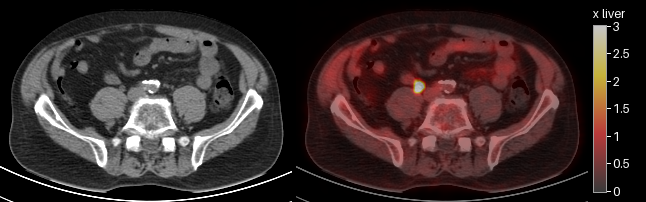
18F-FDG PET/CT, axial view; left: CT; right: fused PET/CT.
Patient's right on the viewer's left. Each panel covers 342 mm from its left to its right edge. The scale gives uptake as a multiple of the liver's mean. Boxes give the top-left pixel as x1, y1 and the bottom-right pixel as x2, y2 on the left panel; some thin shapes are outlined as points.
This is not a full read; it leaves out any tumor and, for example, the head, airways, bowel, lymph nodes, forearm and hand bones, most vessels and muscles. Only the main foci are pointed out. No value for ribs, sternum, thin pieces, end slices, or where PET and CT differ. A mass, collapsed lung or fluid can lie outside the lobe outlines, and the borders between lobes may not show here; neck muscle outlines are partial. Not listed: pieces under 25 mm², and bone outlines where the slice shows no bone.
The slice passes through the pelvis.
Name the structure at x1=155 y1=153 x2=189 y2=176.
Left deep back muscles, mean uptake 0.3 times the liver's.
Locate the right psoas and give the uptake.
At x1=92 y1=88 x2=125 y2=121; mean uptake 0.5 times the liver's.
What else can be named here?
Left iliacus: outline 240,102 237,112 227,124 207,133 201,132 223,121
Right common iliac vein: x1=130 y1=91 x2=134 y2=97
Left common iliac artery: x1=149 y1=85 x2=157 y2=92
Right ilium: outline 42,95 48,98 58,116 72,130 102,141 106,151 104,166 98,164 86,141 51,124 36,112 35,105; mean uptake 0.6 times the liver's
Right common iliac artery: x1=140 y1=81 x2=150 y2=89
Sacrum: x1=179 y1=137 x2=188 y2=145 and x1=164 y1=139 x2=174 y2=146 and x1=127 y1=137 x2=136 y2=145 and x1=113 y1=139 x2=119 y2=145
Right gluteus medius: outline 44,126 51,126 82,141 90,148 93,158 87,160 58,143 46,134; mean uptake 0.4 times the liver's
Right deep back muscles: x1=109 y1=148 x2=144 y2=175; mean uptake 0.3 times the liver's
Left ilium: outline 250,90 261,99 261,106 253,109 231,132 213,139 206,146 201,162 195,169 192,154 196,137 209,136 226,128 237,116; mean uptake 0.5 times the liver's
Vertebra: x1=123 y1=99 x2=174 y2=134 and x1=129 y1=142 x2=138 y2=150 and x1=164 y1=145 x2=170 y2=150; mean uptake 0.6 times the liver's
Left gluteus medius: outline 251,113 256,114 256,119 254,128 247,137 222,153 205,157 207,148 213,142 233,132; mean uptake 0.3 times the liver's
Left psoas: x1=174 y1=87 x2=204 y2=121; mean uptake 0.4 times the liver's
Right iliacus: x1=75 y1=129 x2=97 y2=136
Further areas of uptake in the abdomen or pelvis: x1=118 y1=81 x2=128 y2=92; peak above 3 times the liver's mean, the top of the scale.